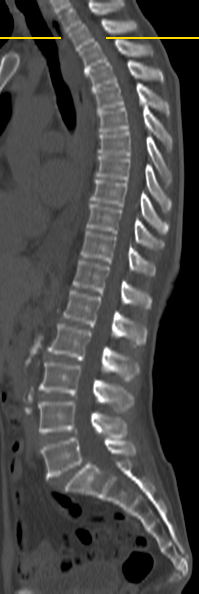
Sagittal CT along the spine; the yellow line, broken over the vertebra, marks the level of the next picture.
The slice is at T2.
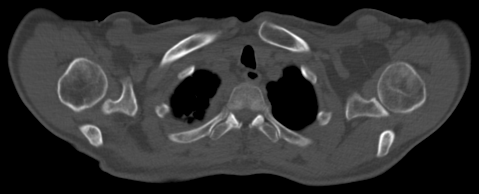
CT, axial slice, bone window.
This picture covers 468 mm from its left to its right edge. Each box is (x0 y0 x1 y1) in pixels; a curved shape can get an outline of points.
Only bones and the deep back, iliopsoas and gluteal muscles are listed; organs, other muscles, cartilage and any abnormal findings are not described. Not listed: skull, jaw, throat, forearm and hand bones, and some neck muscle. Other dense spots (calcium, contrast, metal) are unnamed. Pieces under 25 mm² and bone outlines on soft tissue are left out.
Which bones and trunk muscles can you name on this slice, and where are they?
The T2 vertebra is at (227 82 265 109). Part of T3 at (210 113 240 138) and (250 115 277 141). The left 1st rib is at (301 67 315 83). The left 2nd rib is at (316 112 331 124). Left 3rd rib at outline 266,107 277,122 310,140 310,143 298,145 280,136 264,114. Right 1st rib: (178 65 194 80). Right 2nd rib: (156 104 169 117). Right 3rd rib: outline 224,108 227,110 224,118 203,137 187,142 169,138 170,134 200,127. The left clavicle is at (259 22 311 54). Right clavicle: outline 203,32 219,32 219,35 212,42 159,68 169,49 183,39. Left humerus at (377 62 426 114). Right humerus: (57 57 107 112). The left scapula is at (345 93 391 118) and (377 129 395 156). Right scapula at (98 79 137 116) and (79 123 102 146). Left deep back muscles: (249 133 275 157). The right deep back muscles are at (210 132 240 155).